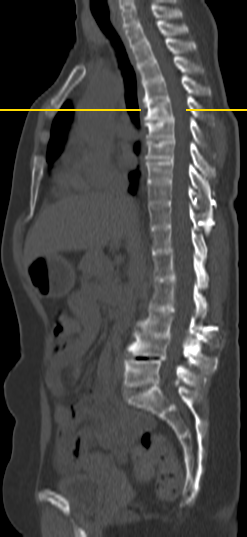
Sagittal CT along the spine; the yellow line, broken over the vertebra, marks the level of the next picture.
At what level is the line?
The slice is at T6.
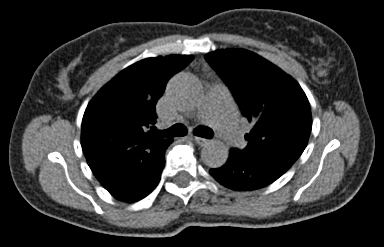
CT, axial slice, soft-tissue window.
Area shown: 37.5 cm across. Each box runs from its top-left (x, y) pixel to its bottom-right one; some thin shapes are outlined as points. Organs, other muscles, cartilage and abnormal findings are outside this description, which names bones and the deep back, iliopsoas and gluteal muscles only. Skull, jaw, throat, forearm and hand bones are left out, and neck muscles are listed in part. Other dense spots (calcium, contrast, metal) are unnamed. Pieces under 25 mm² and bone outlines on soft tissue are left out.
On this slice:
T6 vertebra: (165, 145) to (195, 177) and outline (194, 181) (209, 182) (215, 185) (217, 192) (206, 187) (199, 187) (190, 194) (185, 203) (180, 195) (167, 190) (167, 185) (186, 188)
Left 3rd rib: (299, 82) to (315, 107)
Left 4th rib: (313, 119) to (318, 136)
Left 5th rib: (301, 144) to (312, 163)
Left 6th rib: (265, 173) to (292, 193)
Right 2nd rib: (124, 50) to (150, 67)
Right 3rd rib: (77, 102) to (87, 126)
Right 4th rib: (74, 141) to (81, 156)
Right 5th rib: (82, 164) to (90, 180)
Right 6th rib: (97, 188) to (113, 203)
Right 7th rib: (131, 174) to (164, 209)
Sternum: (182, 38) to (211, 53)
Left scapula: outline (334, 139) (338, 141) (338, 146) (324, 156) (319, 173) (295, 199) (299, 189) (317, 172) (325, 147)
Right scapula: outline (52, 152) (61, 155) (71, 182) (80, 191) (89, 195) (101, 212) (95, 209) (87, 197) (73, 188) (67, 179) (63, 166) (49, 159) (48, 155)
Left deep back muscles: (191, 190) to (223, 209)
Right deep back muscles: (154, 194) to (181, 212)